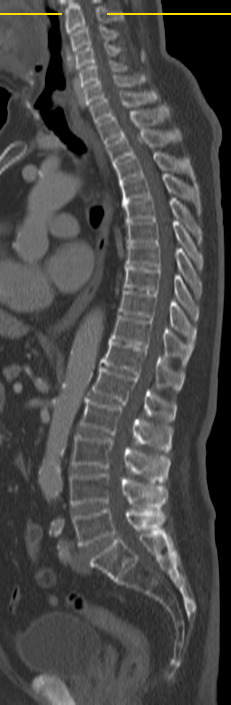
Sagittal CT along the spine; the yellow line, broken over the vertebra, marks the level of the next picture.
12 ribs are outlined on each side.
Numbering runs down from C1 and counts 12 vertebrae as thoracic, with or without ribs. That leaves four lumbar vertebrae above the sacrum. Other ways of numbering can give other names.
The slice is at C2.
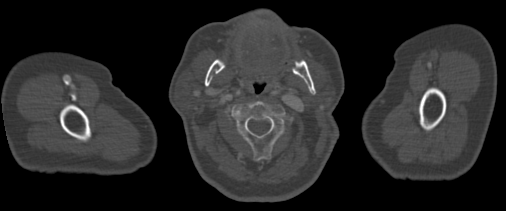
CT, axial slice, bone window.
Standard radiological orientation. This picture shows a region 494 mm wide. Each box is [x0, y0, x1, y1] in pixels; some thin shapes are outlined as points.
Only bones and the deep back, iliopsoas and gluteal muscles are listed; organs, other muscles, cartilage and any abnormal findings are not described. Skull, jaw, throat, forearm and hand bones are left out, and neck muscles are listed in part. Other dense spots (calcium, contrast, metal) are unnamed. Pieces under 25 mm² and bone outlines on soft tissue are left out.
C2 vertebra: [232, 102, 284, 160]. Left humerus: [419, 87, 446, 131]. Right humerus at [59, 103, 90, 141].